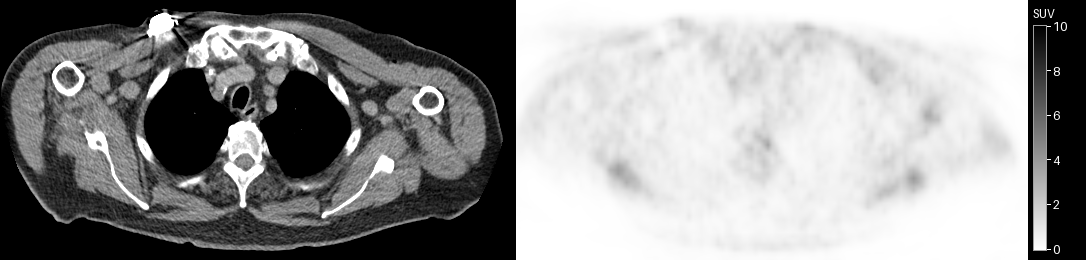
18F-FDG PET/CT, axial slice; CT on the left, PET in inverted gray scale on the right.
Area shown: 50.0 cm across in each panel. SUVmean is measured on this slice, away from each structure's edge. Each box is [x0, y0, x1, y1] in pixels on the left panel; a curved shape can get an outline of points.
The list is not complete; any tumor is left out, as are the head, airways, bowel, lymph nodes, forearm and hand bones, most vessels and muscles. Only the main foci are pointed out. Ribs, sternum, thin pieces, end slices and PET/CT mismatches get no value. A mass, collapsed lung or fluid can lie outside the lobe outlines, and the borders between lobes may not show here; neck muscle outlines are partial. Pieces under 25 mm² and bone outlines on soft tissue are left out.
The slice passes through the chest.
| Structure | Location | Uptake |
|---|---|---|
| left upper lobe | [261, 73, 348, 175] | SUVmean 0.5 |
| right upper lobe | [146, 70, 236, 173] | SUVmean 0.5 |
| left deep back muscles | [249, 176, 282, 206] | SUVmean 0.5 |
| right deep back muscles | [201, 173, 237, 206] | SUVmean 0.5 |
| left clavicle | [266, 45, 285, 59] | - |
| right clavicle | [210, 35, 235, 58] | SUVmean 1.1 |
| left humerus | [412, 86, 443, 115] | SUVmean 1.2 |
| right humerus | [52, 61, 84, 96] | SUVmean 1.0 |
| left scapula | outline 382,154 392,158 392,169 389,172 375,173 354,199 322,216 324,212 334,209 359,191 | SUVmean 1.2 |
| right scapula | outline 85,127 103,132 117,178 147,205 146,208 119,185 106,155 89,145 | SUVmean 1.1 |
| sternum | [218, 25, 283, 48] | - |
| vertebrae (parts of two levels) | [229, 122, 260, 135] and [224, 134, 262, 206] | SUVmean 1.7 |
| right ribs | [186, 39, 207, 67] and [147, 71, 166, 99] and [138, 137, 153, 161] and [221, 140, 227, 151] and [181, 179, 197, 184] | - |
| left ribs | [294, 39, 317, 73] and [329, 76, 348, 104] and [346, 130, 359, 155] and [264, 143, 268, 154] | - |
There is a focus of increased uptake at the level of the chest, 14 cm right of the midline, next to the right scapula (peak SUV 3.7 in this picture), at [99, 165, 106, 175].